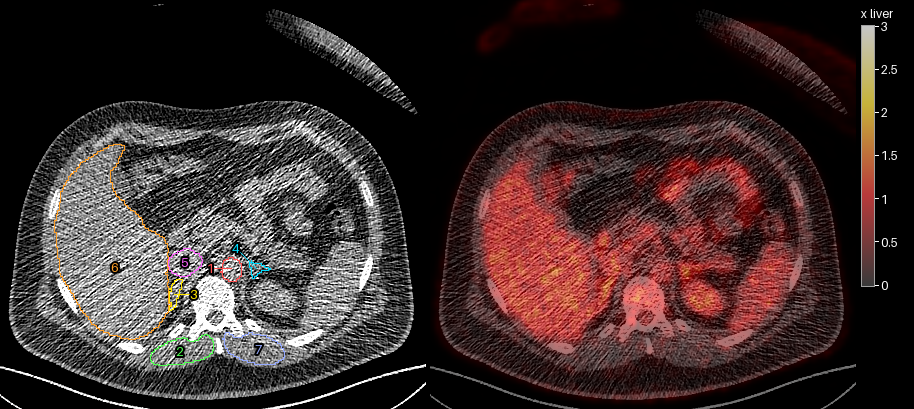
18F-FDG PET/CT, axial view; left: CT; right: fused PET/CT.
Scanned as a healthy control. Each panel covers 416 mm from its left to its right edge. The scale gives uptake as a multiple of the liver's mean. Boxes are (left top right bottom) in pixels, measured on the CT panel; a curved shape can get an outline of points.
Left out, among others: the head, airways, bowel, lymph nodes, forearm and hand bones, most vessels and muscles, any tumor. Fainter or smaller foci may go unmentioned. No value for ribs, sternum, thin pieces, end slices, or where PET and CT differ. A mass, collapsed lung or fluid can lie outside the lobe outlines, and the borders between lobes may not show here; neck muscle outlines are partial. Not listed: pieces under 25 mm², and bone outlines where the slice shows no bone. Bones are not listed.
The slice passes through the abdomen.
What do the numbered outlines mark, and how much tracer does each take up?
1: aorta, about 0.8 x liver
2: right paraspinal muscles, about 0.2 x liver
3: right adrenal
4: left adrenal
5: IVC, about 1.0 x liver
6: liver, mean uptake on this slice 1.0 times the whole liver's mean
7: left paraspinal muscles, about 0.2 x liver
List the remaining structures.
Gallbladder: (111 167 133 201); about 0.8 x liver
Left kidney: (254 285 293 315); about 1.2 x liver
Pancreas: (255 233 308 270) and (192 205 225 246); about 0.6 x liver
Spleen: (298 240 365 328); about 0.8 x liver
Portal or splenic vein: outline 226,220 241,225 256,237 262,255 255,256 248,243 237,233 226,232 219,238 217,225